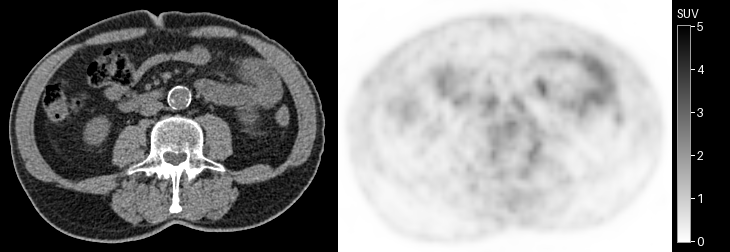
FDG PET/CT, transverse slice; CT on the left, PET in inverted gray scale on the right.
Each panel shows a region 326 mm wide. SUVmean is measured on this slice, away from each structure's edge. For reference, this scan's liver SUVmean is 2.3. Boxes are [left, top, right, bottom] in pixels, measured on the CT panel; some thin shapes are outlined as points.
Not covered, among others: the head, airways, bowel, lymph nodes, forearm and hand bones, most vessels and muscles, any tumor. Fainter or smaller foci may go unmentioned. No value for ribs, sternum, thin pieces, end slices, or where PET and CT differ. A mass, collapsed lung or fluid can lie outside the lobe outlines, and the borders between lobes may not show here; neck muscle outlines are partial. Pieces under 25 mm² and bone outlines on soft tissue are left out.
Abdominal level.
[{"structure": "left kidney", "location": "[239, 112, 255, 122]"}, {"structure": "right kidney", "location": "[84, 117, 109, 144]"}, {"structure": "aorta", "location": "[167, 86, 190, 108]", "uptake": "mean SUV 1.4, below the liver"}, {"structure": "IVC", "location": "[141, 100, 161, 115]"}, {"structure": "left paraspinal muscles", "location": "[182, 174, 234, 218]", "uptake": "mean SUV 0.8"}, {"structure": "right paraspinal muscles", "location": "[113, 177, 170, 221]", "uptake": "mean SUV 0.8"}, {"structure": "left psoas muscle", "location": "[201, 116, 231, 159]", "uptake": "mean SUV 0.8"}, {"structure": "right psoas muscle", "location": "[113, 122, 146, 164]", "uptake": "mean SUV 0.7"}, {"structure": "vertebra", "location": "outline 170,117 192,120 201,129 201,155 223,166 223,170 202,168 192,178 184,168 180,172 178,212 170,210 173,179 169,171 160,175 157,171 147,175 144,170 128,173 128,169 150,155 153,128", "uptake": "mean SUV 1.6"}]